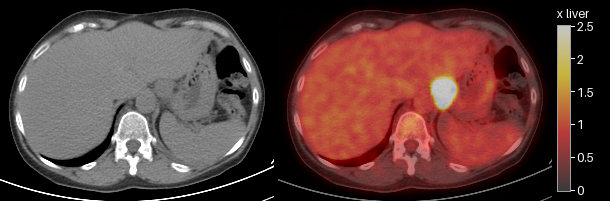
PET/CT with FDG, transverse slice; CT on the left, PET fused with CT on the right.
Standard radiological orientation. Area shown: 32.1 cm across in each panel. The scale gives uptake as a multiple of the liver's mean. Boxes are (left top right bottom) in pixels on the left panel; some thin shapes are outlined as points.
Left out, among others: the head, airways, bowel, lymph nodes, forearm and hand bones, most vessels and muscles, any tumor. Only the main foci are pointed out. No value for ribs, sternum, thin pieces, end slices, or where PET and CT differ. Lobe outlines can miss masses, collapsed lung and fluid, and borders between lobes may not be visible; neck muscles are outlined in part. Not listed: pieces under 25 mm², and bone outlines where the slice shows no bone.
Lower chest and upper abdomen.
Outlined structures:
- Liver: (22 23 212 159); mean uptake on this slice 1.0 times the whole liver's mean
- Right lower lobe: outline 111,130 107,146 101,154 88,163 81,165 57,163 56,161 84,156 98,147
- Spleen: (159 112 244 161); mean uptake 0.8 times the liver's
- Stomach: (172 42 218 119); mean uptake 0.8 times the liver's; in or next to it: peak above 2.5 times the liver's mean, the top of the scale
- Aorta: (135 92 155 113); mean uptake 0.9 times the liver's
- Inferior vena cava: (114 92 122 97)
- Left deep back muscles: (138 159 177 181); mean uptake 0.4 times the liver's
- Right deep back muscles: (81 158 127 182); mean uptake 0.4 times the liver's
- Vertebrae (parts of two levels): (115 112 151 160) and (120 156 138 174); mean uptake 1.1 times the liver's
- Right ribs: (34 44 47 58) and (19 76 25 91) and (16 113 23 132) and (40 157 57 168) and (82 162 95 169)
- Left ribs: (243 59 250 71) and (253 89 257 103) and (227 138 243 154) and (172 164 188 171)
Focal uptake in the lower chest or upper abdomen, left of the midline, next to the aorta, at (153 78 173 108): peak above 2.5 times the liver's mean, the top of the scale.